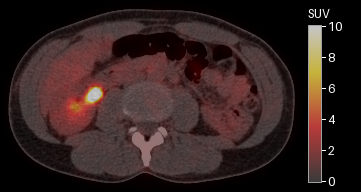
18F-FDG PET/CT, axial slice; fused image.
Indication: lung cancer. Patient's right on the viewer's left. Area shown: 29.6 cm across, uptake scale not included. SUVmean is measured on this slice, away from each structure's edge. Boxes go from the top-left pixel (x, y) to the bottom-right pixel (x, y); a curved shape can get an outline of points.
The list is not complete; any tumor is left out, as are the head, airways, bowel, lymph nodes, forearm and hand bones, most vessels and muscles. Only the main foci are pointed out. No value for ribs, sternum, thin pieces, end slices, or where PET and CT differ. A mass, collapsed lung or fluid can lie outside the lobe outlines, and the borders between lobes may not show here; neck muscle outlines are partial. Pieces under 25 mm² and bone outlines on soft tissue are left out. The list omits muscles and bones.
Abdomen.
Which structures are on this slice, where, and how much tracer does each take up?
Gallbladder at (96, 40) to (110, 59). Right kidney (49, 80) to (95, 133): SUVmean 2.1. The liver is at outline (116, 30) (127, 32) (110, 42) (102, 39) (96, 48) (96, 59) (90, 72) (75, 81) (65, 82) (43, 110) (40, 82) (48, 63) (73, 43) (102, 39) (106, 33), SUVmean 1.5. The aorta is at (148, 71) to (162, 81). The inferior vena cava is at (125, 73) to (142, 82).
Increased uptake in or close to the right kidney lies at (69, 85) to (102, 112); peak above SUV 10, the top of the scale.